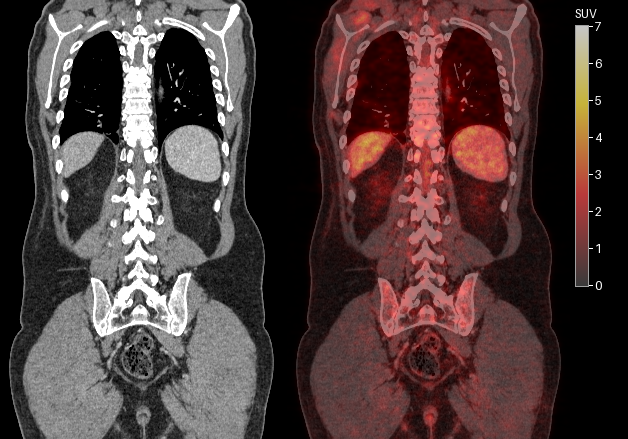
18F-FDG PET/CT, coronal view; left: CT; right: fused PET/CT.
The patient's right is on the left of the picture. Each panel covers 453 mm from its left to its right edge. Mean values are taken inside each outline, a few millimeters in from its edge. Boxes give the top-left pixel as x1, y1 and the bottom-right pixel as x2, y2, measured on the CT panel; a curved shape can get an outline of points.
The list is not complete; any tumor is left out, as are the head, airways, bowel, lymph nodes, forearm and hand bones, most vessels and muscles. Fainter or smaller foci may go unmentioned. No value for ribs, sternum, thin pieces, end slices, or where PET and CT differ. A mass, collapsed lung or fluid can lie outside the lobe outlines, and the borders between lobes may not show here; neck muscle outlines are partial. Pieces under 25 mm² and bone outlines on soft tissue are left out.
The plane lies in the back part of the trunk.
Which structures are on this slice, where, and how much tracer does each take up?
| Structure | Location | Uptake |
|---|---|---|
| liver | x1=62 y1=132 x2=102 y2=176 | SUVmean about 3.3 |
| left lower lobe | x1=154 y1=46 x2=222 y2=144 | SUVmean about 1.0 |
| right lower lobe | x1=59 y1=62 x2=120 y2=142 | SUVmean about 1.0 |
| left upper lobe | x1=162 y1=28 x2=206 y2=61 | SUVmean about 0.9 |
| right upper lobe | x1=70 y1=32 x2=119 y2=80 | SUVmean about 0.9 |
| spleen | x1=164 y1=126 x2=220 y2=181 | SUVmean about 2.7 |
| left deep back muscles | x1=148 y1=225 x2=178 y2=275 and x1=141 y1=4 x2=161 y2=31 | SUVmean about 1.1 |
| right deep back muscles | x1=93 y1=225 x2=128 y2=289 and x1=115 y1=6 x2=135 y2=31 | SUVmean about 1.0 |
| left gluteus maximus | x1=164 y1=300 x2=255 y2=438 | SUVmean about 0.7 |
| right gluteus maximus | x1=30 y1=293 x2=119 y2=438 | SUVmean about 0.7 |
| left gluteus medius | x1=188 y1=280 x2=206 y2=314 | SUVmean about 0.7 |
| right gluteus medius | x1=85 y1=285 x2=92 y2=306 | - |
| left ilium | x1=168 y1=274 x2=189 y2=335 | SUVmean about 1.8 |
| right ilium | x1=91 y1=277 x2=110 y2=335 | SUVmean about 1.7 |
| sacrum | x1=106 y1=295 x2=170 y2=333 | SUVmean about 1.4 |
| left scapula | outline 233,4 236,4 238,7 236,16 223,33 223,44 226,54 226,85 228,87 228,95 231,103 231,110 227,110 226,101 228,92 224,80 226,58 224,54 223,44 220,37 204,26 204,23 206,23 213,30 220,30 223,27 229,13 229,9 | SUVmean about 0.7 |
| right scapula | outline 49,14 57,28 62,32 71,31 79,24 81,27 66,33 59,42 51,72 50,101 46,107 52,61 59,40 49,21 | - |
| vertebrae (parts of 17 levels) | x1=135 y1=0 x2=139 y2=3 and x1=136 y1=11 x2=140 y2=20 and x1=155 y1=21 x2=159 y2=23 and x1=134 y1=24 x2=145 y2=33 and x1=121 y1=31 x2=156 y2=46 and x1=127 y1=47 x2=133 y2=58 and x1=143 y1=47 x2=147 y2=63 and x1=126 y1=66 x2=147 y2=81 and x1=124 y1=82 x2=147 y2=96 and x1=124 y1=99 x2=149 y2=113 and x1=126 y1=115 x2=151 y2=129 and x1=127 y1=131 x2=151 y2=146 and x1=127 y1=150 x2=131 y2=161 and x1=145 y1=150 x2=150 y2=162 and x1=125 y1=169 x2=133 y2=183 and x1=143 y1=170 x2=149 y2=183 and x1=122 y1=187 x2=156 y2=220 and x1=111 y1=195 x2=117 y2=201 and x1=146 y1=209 x2=151 y2=220 and x1=123 y1=210 x2=128 y2=219 and x1=158 y1=215 x2=163 y2=223 and x1=110 y1=219 x2=114 y2=226 and x1=127 y1=219 x2=147 y2=243 and x1=149 y1=230 x2=154 y2=239 and x1=122 y1=232 x2=128 y2=243 and outline 137,240 140,247 147,255 147,258 141,258 140,256 129,258 127,256 126,261 125,259 127,255 130,255 134,250 and x1=153 y1=255 x2=156 y2=262 and x1=127 y1=260 x2=147 y2=277 and x1=151 y1=276 x2=153 y2=280 and x1=153 y1=276 x2=157 y2=284 and x1=122 y1=279 x2=153 y2=297 | SUVmean about 2.0 |
| right ribs | x1=91 y1=21 x2=104 y2=29 and x1=111 y1=30 x2=120 y2=38 and x1=70 y1=40 x2=81 y2=52 and x1=120 y1=46 x2=125 y2=55 and x1=64 y1=59 x2=72 y2=70 and x1=123 y1=61 x2=128 y2=71 and x1=60 y1=75 x2=69 y2=85 and x1=124 y1=80 x2=125 y2=85 and x1=59 y1=88 x2=67 y2=99 and x1=56 y1=111 x2=63 y2=121 and x1=123 y1=114 x2=124 y2=119 and x1=123 y1=128 x2=126 y2=139 and x1=52 y1=135 x2=59 y2=148 and x1=120 y1=149 x2=125 y2=159 and x1=56 y1=159 x2=62 y2=172 and x1=118 y1=175 x2=123 y2=180 and x1=62 y1=189 x2=67 y2=199 | - |
| left ribs | outline 165,17 171,17 177,21 191,25 202,34 203,38 181,26 163,22 and x1=157 y1=33 x2=162 y2=40 and x1=149 y1=47 x2=154 y2=57 and x1=205 y1=49 x2=213 y2=59 and x1=147 y1=64 x2=151 y2=73 and x1=210 y1=66 x2=217 y2=75 and x1=212 y1=79 x2=220 y2=89 and x1=147 y1=79 x2=149 y2=86 and x1=215 y1=94 x2=222 y2=104 and x1=217 y1=112 x2=222 y2=123 and x1=221 y1=142 x2=227 y2=154 and x1=151 y1=146 x2=156 y2=159 and x1=223 y1=171 x2=227 y2=183 and x1=214 y1=199 x2=219 y2=211 | - |